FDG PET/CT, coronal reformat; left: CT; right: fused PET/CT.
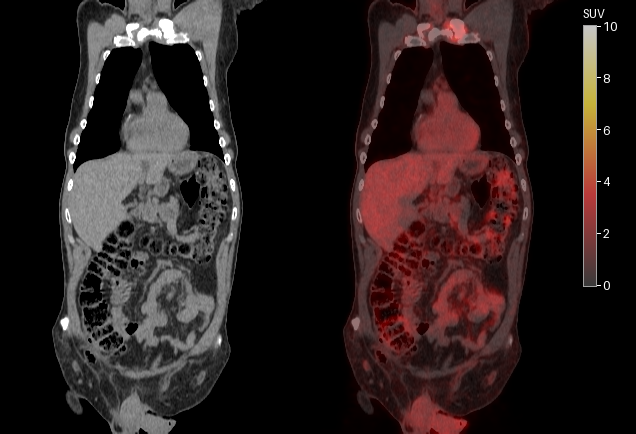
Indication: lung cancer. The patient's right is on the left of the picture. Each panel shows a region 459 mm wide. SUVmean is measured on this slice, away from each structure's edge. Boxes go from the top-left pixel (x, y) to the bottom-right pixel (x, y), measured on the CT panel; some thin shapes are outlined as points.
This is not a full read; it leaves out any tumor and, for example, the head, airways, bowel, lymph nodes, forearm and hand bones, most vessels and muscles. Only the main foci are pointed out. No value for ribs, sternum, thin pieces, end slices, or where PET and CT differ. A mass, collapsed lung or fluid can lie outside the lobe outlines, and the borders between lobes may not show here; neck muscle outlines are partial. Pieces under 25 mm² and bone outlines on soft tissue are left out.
The plane lies in the front part of the trunk.
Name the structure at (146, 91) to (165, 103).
Pulmonary artery, SUVmean 1.9.
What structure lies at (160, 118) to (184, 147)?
Left ventricle, SUVmean 2.3.
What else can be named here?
Right ilium: (61, 318) to (67, 329)
Right ribs: (104, 51) to (109, 59) and (96, 74) to (99, 83) and (89, 97) to (92, 108) and (80, 119) to (85, 129) and (74, 135) to (78, 145) and (69, 153) to (74, 162) and (68, 179) to (71, 191) and (65, 209) to (69, 222)
Sternum: outline (141, 28) (145, 28) (148, 32) (153, 32) (155, 28) (157, 28) (161, 33) (161, 38) (158, 38) (154, 34) (147, 34) (140, 41) (137, 41) (136, 39) (133, 45) (132, 42) (136, 39) (136, 33)
Left clavicle: (158, 19) to (173, 38); SUVmean 2.3
Right lower lobe: outline (90, 146) (117, 148) (114, 152) (110, 152) (103, 157) (93, 157) (80, 162) (74, 171) (78, 148) (89, 148); SUVmean 0.4
Liver: (69, 153) to (174, 250); SUVmean 2.4
Right middle lobe: (78, 97) to (125, 147); SUVmean 0.4
Portal and splenic vein: (138, 177) to (143, 183)
Myocardium: outline (164, 112) (179, 114) (189, 127) (188, 141) (180, 150) (172, 150) (171, 152) (170, 150) (162, 150) (154, 141) (152, 134) (154, 121); SUVmean 2.0
Stomach: (168, 151) to (197, 175) and (156, 179) to (168, 194); SUVmean 1.6
Right clavicle: (126, 23) to (138, 38); SUVmean 1.4
Pancreas: (141, 197) to (178, 222); SUVmean 1.5
Left ribs: (196, 51) to (200, 60) and (203, 77) to (206, 85) and (209, 102) to (213, 111) and (213, 121) to (218, 129) and (219, 139) to (224, 147) and (224, 155) to (229, 164) and (230, 181) to (234, 191) and (232, 209) to (235, 219)
Right ventricle: (128, 100) to (167, 154); SUVmean 2.1
Right upper lobe: (95, 47) to (141, 103); SUVmean 0.3
Left upper lobe: (149, 42) to (212, 143); SUVmean 0.3
Left lower lobe: (190, 128) to (223, 159); SUVmean 0.4
Aorta: (132, 95) to (137, 101)
Left ilium: (219, 337) to (220, 342)